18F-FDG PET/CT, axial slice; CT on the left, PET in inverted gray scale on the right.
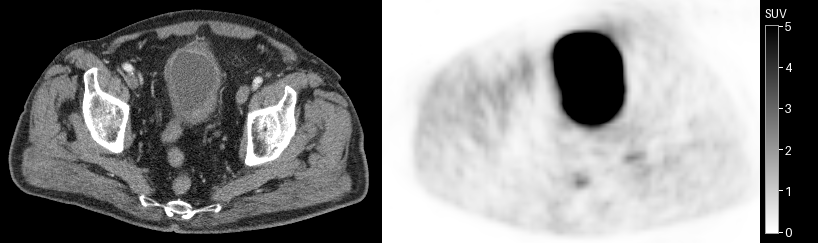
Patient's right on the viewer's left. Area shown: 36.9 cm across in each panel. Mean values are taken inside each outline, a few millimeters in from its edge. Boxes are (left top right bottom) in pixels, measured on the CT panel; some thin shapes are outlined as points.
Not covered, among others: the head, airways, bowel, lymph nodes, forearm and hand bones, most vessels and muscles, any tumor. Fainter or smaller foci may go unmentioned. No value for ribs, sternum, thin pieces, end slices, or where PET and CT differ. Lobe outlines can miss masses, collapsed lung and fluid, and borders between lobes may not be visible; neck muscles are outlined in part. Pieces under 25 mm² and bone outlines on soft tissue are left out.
Pelvis.
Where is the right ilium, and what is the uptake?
At (82 69 127 153); SUVmean about 1.1.
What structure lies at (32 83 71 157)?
Right gluteus medius, SUVmean about 1.0.
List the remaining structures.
Urinary bladder: (165 46 220 124); peak over SUV 5, where the scale ends
Left iliopsoas: (252 74 312 106); SUVmean about 0.5
Left gluteus medius: (279 107 346 179); SUVmean about 0.6
Right gluteus minimus: outline 62,77 71,78 74,84 72,100 94,145 79,139 65,117 58,100; SUVmean about 1.1
Left gluteus maximus: (221 172 346 220); SUVmean about 0.6
Left external iliac artery: (253 77 263 88)
Right gluteus maximus: outline 35,143 55,160 77,164 93,174 117,181 137,200 138,208 125,210 91,194 50,187 30,179 25,171 25,152 30,144; SUVmean about 0.5
Left ilium and acetabulum: (245 87 295 165); SUVmean about 0.8
Right external iliac artery: (122 63 132 71)
Left external iliac vein: (236 84 251 103)
Sacrum: outline 141,195 164,206 169,201 183,201 193,211 213,204 218,204 220,208 217,211 196,211 191,217 182,217 181,213 175,211 169,216 161,205 144,205 139,199; SUVmean about 0.7
Right external iliac vein: (125 72 138 88)
Right iliopsoas: (76 55 126 99); SUVmean about 1.1
Left gluteus minimus: outline 310,100 321,104 314,134 291,162 278,167 276,163 295,137; SUVmean about 0.6
On PET there is increased uptake at (171 32 242 125), in or next to the urinary bladder (peak over SUV 5, where the scale ends).